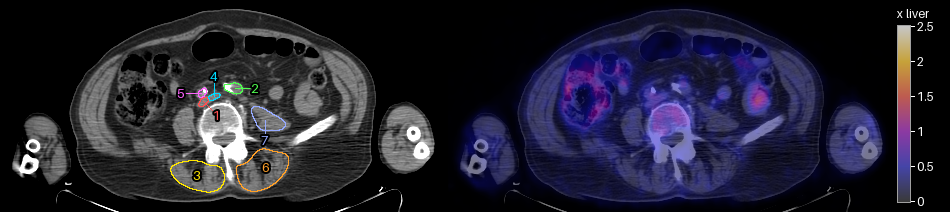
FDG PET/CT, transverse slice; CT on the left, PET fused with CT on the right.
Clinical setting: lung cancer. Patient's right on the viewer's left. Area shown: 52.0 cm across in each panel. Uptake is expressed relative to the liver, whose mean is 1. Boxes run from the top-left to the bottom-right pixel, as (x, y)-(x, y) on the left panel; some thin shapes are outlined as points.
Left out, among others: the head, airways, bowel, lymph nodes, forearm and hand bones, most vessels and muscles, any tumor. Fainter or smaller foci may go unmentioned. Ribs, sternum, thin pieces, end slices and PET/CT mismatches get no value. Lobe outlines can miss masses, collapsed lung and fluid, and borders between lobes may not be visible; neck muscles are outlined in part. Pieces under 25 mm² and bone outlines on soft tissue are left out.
Level of the iliac crests.
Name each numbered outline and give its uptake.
1: right common iliac vein
2: left common iliac artery
3: right deep back muscles, mean uptake 0.2 times the liver's
4: left common iliac vein
5: right common iliac artery
6: left deep back muscles, mean uptake 0.2 times the liver's
7: left psoas, mean uptake 0.2 times the liver's
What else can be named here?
Right psoas: (175, 108)-(195, 143); mean uptake 0.3 times the liver's
Left ilium: outline (331, 116) (334, 116) (334, 120) (326, 128) (305, 140) (293, 142) (299, 134)
Vertebrae (parts of two levels): (199, 103)-(258, 177) and (228, 149)-(239, 162) and (213, 150)-(219, 161); mean uptake 0.7 times the liver's